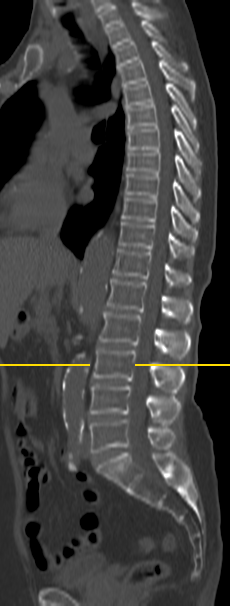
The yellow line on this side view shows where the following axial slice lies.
The slice is at L3.
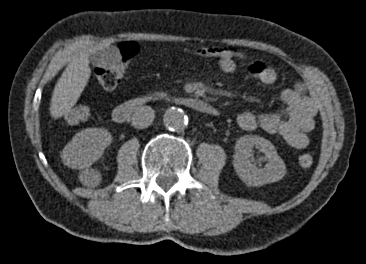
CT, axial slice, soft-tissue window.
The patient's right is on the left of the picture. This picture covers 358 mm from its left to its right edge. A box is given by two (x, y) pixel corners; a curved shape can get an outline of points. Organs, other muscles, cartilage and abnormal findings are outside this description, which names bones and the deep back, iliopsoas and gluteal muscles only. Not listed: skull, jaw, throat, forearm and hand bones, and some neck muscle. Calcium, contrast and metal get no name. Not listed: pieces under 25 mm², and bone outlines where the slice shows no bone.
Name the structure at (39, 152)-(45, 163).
Right 12th rib.
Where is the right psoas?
At (117, 140)-(138, 179).
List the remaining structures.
Right deep back muscles: (93, 191)-(162, 230)
Left deep back muscles: (173, 194)-(236, 233)
Right 11th rib: (34, 89)-(39, 106)
Left psoas: (197, 143)-(222, 182)
L3 vertebra: outline (162, 134) (181, 138) (187, 143) (192, 154) (187, 173) (201, 184) (186, 186) (184, 193) (173, 191) (169, 195) (167, 210) (165, 197) (153, 188) (145, 200) (140, 199) (142, 189) (136, 185) (117, 191) (123, 183) (143, 176) (145, 146)